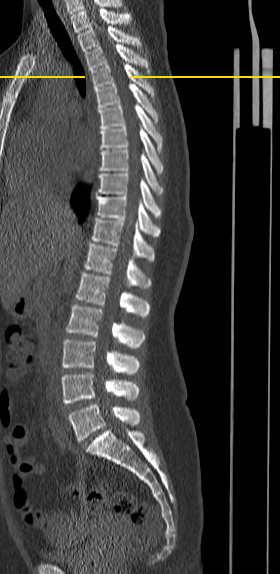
Sagittal CT along the spine; the yellow line, broken over the vertebra, marks the level of the next picture.
The line crosses the T4 vertebral body.
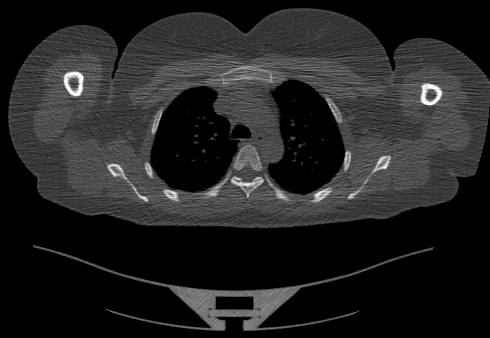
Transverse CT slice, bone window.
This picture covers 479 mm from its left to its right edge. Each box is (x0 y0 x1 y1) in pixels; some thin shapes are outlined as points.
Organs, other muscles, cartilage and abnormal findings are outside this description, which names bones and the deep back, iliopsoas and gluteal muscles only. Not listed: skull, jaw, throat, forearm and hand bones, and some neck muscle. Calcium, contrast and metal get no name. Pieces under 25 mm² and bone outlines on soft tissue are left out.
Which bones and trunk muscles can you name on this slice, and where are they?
T4: (234 146 260 169) and (232 179 263 195). Left rib 2: (327 98 340 123). Left rib 3: (344 151 350 170). Left rib 4 at (310 188 329 201). The left rib 5 is at (265 177 293 201). Right rib 2 at (152 111 161 134). Right rib 3: (145 162 153 177). Right rib 4 at (164 190 179 200). The right rib 5 is at (201 172 230 197). Sternum: (219 65 273 84). The left humerus is at (419 83 442 105). Right humerus at (63 71 83 96). Left scapula: outline 385,155 390,157 386,168 373,173 363,187 353,197 348,198 349,194 358,189 370,174 378,159. Right scapula at outline 110,163 118,164 121,167 125,176 136,190 147,198 146,201 141,199 124,179 113,176 110,173 107,168. The left paraspinal muscles are at (252 189 279 208). Right paraspinal muscles: (217 187 243 208).